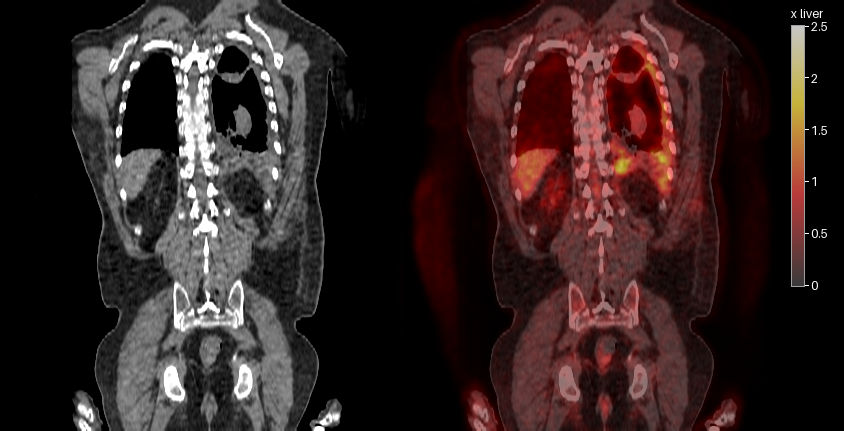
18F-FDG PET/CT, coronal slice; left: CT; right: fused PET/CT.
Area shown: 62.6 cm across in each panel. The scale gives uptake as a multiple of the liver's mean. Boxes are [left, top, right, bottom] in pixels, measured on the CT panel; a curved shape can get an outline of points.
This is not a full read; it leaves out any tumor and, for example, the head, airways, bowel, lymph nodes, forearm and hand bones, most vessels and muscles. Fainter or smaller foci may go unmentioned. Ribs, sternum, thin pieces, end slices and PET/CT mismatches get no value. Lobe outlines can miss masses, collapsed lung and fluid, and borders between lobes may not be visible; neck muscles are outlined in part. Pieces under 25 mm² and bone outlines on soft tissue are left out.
The plane lies in the back part of the trunk.
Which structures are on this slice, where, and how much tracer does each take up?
The liver is at [119, 150, 161, 199], mean uptake on this slice 1.1 times the whole liver's mean. Left lower lobe [212, 47, 266, 149]: mean uptake 0.4 times the liver's. Right lower lobe [121, 56, 177, 152]: mean uptake 0.5 times the liver's. Left deep back muscles [210, 215, 248, 305] and [198, 25, 217, 49]: mean uptake 0.3 times the liver's. The right deep back muscles are at [166, 222, 203, 305] and [171, 25, 192, 52], mean uptake 0.3 times the liver's. Left gluteus maximus, [247, 290, 291, 427], mean uptake 0.2 times the liver's. The right gluteus maximus is at [118, 287, 168, 430], mean uptake 0.3 times the liver's. Left ischium [234, 365, 251, 399]: mean uptake 0.3 times the liver's. The left ilium is at [228, 281, 243, 324], mean uptake 0.5 times the liver's. Right ischium [164, 365, 184, 402]: mean uptake 0.3 times the liver's. The right ilium is at [174, 284, 189, 327], mean uptake 0.6 times the liver's. Sacrum [181, 309, 236, 330] and outline 206,294 208,294 209,302 213,303 215,308 219,309 219,311 212,311 209,305 206,306 204,311 197,311 197,309 201,309 204,303 207,302: mean uptake 0.5 times the liver's. Left scapula at outline 247,16 249,16 253,25 261,28 266,36 269,37 269,43 281,56 280,68 276,68 275,59 266,37 259,30 254,30 251,27 247,21. Right scapula at outline 131,37 136,37 136,40 127,47 122,58 118,62 115,71 110,71 111,59 115,59 116,56 120,55 121,50 127,41 131,40. Vertebrae (parts of 13 levels), [192, 41, 197, 52] and [174, 44, 181, 55] and [181, 50, 213, 61] and [198, 59, 206, 71] and [181, 62, 190, 71] and [183, 75, 187, 93] and [198, 78, 203, 93] and [182, 94, 190, 108] and [194, 94, 203, 108] and [182, 109, 204, 124] and [184, 125, 205, 143] and [184, 144, 195, 161] and [198, 144, 209, 158] and [186, 162, 193, 177] and [203, 162, 212, 174] and [188, 184, 194, 196] and [207, 184, 216, 196] and [190, 200, 197, 218] and [210, 200, 217, 214] and [223, 209, 228, 214] and [180, 212, 184, 218] and [197, 212, 215, 233] and [193, 228, 196, 233] and [214, 228, 216, 236] and [204, 237, 208, 255] and [204, 259, 207, 271], mean uptake 0.6 times the liver's. Right ribs: [144, 41, 173, 49] and [172, 56, 179, 65] and [130, 62, 138, 71] and [176, 75, 181, 83] and [122, 81, 128, 90] and [178, 87, 181, 99] and [119, 103, 125, 111] and [177, 106, 181, 118] and [116, 125, 120, 136] and [179, 125, 183, 133] and [180, 147, 183, 155] and [116, 153, 120, 168] and [181, 172, 185, 177] and [121, 191, 125, 199] and [135, 228, 140, 233]. The left ribs are at [227, 31, 251, 43] and [215, 44, 221, 52] and [252, 53, 262, 65] and [209, 59, 214, 68] and [262, 72, 269, 80] and [204, 75, 209, 83] and [265, 87, 272, 96] and [204, 87, 208, 99] and [270, 103, 275, 111] and [271, 122, 277, 130] and [208, 125, 209, 130] and [275, 141, 280, 152] and [211, 144, 214, 149] and [214, 166, 217, 174] and [273, 169, 277, 180] and [265, 200, 269, 208].
There is a focus of increased uptake in the chest, left of the midline, next to the left lower lobe (peak uptake 1.4 times the liver's mean), at [252, 66, 256, 68].